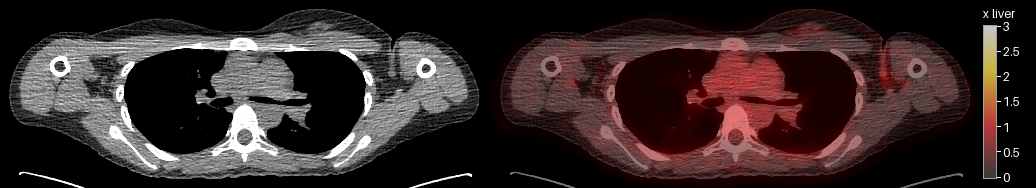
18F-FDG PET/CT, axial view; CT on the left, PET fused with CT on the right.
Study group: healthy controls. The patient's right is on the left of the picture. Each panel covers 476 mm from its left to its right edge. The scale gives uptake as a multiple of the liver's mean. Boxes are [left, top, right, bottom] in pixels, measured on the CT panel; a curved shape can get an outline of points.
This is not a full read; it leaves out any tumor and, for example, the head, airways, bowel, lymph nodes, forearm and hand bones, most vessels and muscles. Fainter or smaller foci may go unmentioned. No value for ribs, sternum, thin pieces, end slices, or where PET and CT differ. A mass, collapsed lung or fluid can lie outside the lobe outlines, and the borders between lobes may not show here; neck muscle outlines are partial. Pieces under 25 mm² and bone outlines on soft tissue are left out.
The slice passes through the chest.
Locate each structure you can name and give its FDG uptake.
Left lower lobe [268, 114, 357, 153]: mean uptake 0.3 times the liver's. Right lower lobe, [131, 110, 231, 153], mean uptake 0.3 times the liver's. The left upper lobe is at [277, 51, 365, 116], mean uptake 0.2 times the liver's. Right upper lobe [125, 48, 225, 113]: mean uptake 0.2 times the liver's. Aorta [228, 57, 256, 82] and [257, 105, 282, 127]: mean uptake 0.8 times the liver's. The pulmonary artery is at [236, 58, 289, 97] and [294, 109, 304, 119], mean uptake 0.8 times the liver's. Left deep back muscles, [250, 152, 281, 167], mean uptake 0.5 times the liver's. Right deep back muscles, [207, 151, 240, 167], mean uptake 0.5 times the liver's. Left humerus [416, 58, 435, 77]: mean uptake 0.2 times the liver's. Right humerus, [50, 56, 70, 76], mean uptake 0.3 times the liver's. The left scapula is at [335, 135, 369, 166]. Right scapula: [109, 125, 155, 168]. The sternum is at [228, 38, 257, 50]. Vertebra: outline 241,106 252,109 257,120 258,137 277,149 277,153 261,148 242,153 227,148 213,154 214,148 230,139 231,121. The right ribs are at [173, 46, 193, 48] and [122, 61, 133, 74] and [116, 86, 123, 100] and [122, 108, 132, 130] and [147, 145, 177, 159]. The left ribs are at [288, 44, 303, 50] and [341, 49, 357, 59] and [364, 71, 372, 85] and [364, 94, 370, 114] and [325, 134, 354, 157].